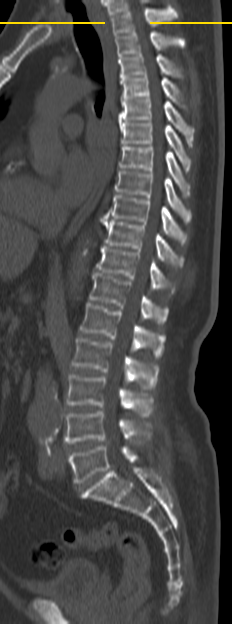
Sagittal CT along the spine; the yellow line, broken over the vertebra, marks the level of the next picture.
The slice is at T1.
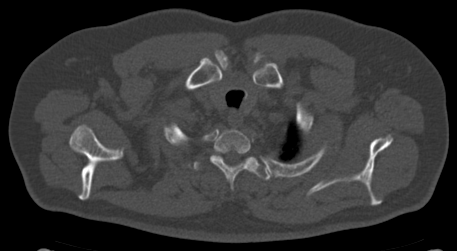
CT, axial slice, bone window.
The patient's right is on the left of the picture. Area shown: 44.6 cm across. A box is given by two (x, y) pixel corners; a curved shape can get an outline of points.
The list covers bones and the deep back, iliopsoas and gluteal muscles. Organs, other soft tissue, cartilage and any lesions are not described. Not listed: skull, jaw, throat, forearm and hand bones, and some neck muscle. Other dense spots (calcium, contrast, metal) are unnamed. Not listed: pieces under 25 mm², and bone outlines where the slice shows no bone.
The T1 vertebra is at (214, 129)-(249, 153) and outline (212, 155) (222, 158) (227, 166) (248, 164) (248, 170) (243, 168) (234, 177) (233, 190) (224, 172) (210, 160). Part of T2 at (246, 157)-(269, 179) and (194, 161)-(199, 168). The left 1st rib is at (297, 109)-(313, 133). The left 2nd rib is at outline (323, 148) (313, 167) (296, 176) (275, 176) (260, 158) (294, 164) (313, 157). Right 1st rib at (164, 126)-(188, 145) and (203, 134)-(213, 140). The sternum is at (214, 50)-(228, 69) and (253, 53)-(261, 63). Left clavicle at (253, 63)-(283, 88). The right clavicle is at (184, 57)-(222, 89). Left scapula: outline (386, 136) (391, 138) (391, 142) (376, 155) (372, 177) (372, 191) (381, 200) (379, 203) (371, 203) (366, 186) (358, 180) (337, 181) (310, 192) (321, 182) (351, 175) (361, 169) (372, 140). The right scapula is at outline (80, 125) (90, 127) (104, 146) (122, 149) (119, 159) (97, 165) (89, 196) (85, 199) (79, 194) (81, 172) (88, 161) (69, 143) (72, 132). Left deep back muscles at (237, 172)-(266, 199). Right deep back muscles: (194, 166)-(223, 196).